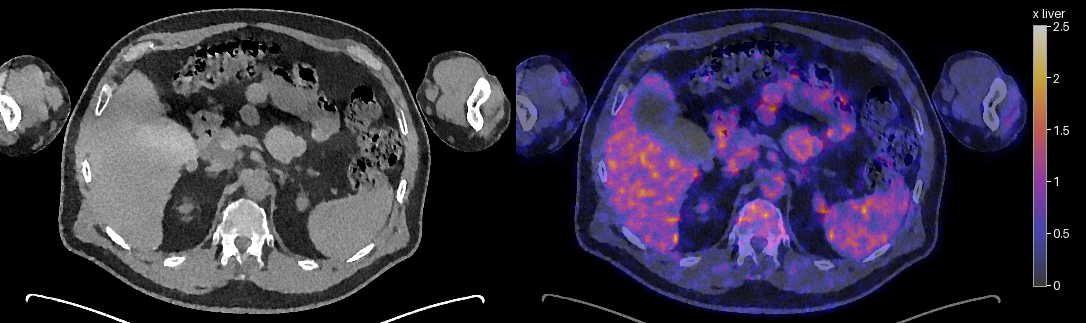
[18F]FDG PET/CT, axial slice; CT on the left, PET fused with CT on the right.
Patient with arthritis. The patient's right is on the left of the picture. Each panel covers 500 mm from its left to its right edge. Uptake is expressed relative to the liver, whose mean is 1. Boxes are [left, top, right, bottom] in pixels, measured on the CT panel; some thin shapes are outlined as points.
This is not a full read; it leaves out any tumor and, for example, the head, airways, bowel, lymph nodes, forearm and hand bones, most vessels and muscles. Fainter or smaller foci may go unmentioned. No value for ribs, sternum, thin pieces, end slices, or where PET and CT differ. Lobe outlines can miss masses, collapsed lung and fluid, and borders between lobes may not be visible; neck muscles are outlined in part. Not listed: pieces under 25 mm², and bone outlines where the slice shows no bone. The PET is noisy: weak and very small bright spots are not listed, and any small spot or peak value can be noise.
Abdomen.
The left adrenal is at [275, 169, 289, 184]. Left kidney: [295, 191, 312, 214]. The right kidney is at [172, 194, 200, 220]. Liver [89, 72, 191, 250]: here 0.8 times the whole liver's mean. Pancreas at [210, 128, 231, 156]. The spleen is at [312, 185, 393, 256], about 1.0 x liver. Aorta [242, 169, 269, 197]: about 0.8 x liver. IVC: [207, 157, 232, 171]. The portal or splenic vein is at [222, 132, 252, 150]. Left paraspinal muscles, [249, 257, 328, 291], about 0.3 x liver. Right paraspinal muscles [154, 253, 234, 288]: about 0.3 x liver. Left humerus [468, 76, 490, 130]: about 0.2 x liver. Right humerus, [0, 91, 20, 130], about 0.2 x liver. Vertebra, [218, 198, 268, 267], about 0.9 x liver. Right ribs at [95, 86, 110, 114] and [83, 161, 90, 182] and [106, 227, 128, 248] and [214, 234, 218, 240] and [164, 257, 184, 265]. Left ribs at [398, 112, 407, 134] and [397, 180, 405, 202] and [348, 244, 373, 262] and [298, 261, 316, 268].